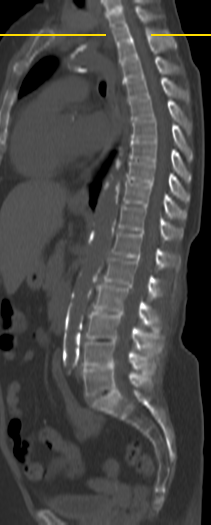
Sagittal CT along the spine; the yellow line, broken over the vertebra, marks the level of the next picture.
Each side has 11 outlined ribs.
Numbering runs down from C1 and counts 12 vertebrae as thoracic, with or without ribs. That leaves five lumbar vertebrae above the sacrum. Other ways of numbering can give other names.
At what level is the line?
Level: T2.
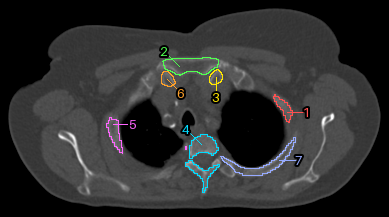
Axial CT, bone window.
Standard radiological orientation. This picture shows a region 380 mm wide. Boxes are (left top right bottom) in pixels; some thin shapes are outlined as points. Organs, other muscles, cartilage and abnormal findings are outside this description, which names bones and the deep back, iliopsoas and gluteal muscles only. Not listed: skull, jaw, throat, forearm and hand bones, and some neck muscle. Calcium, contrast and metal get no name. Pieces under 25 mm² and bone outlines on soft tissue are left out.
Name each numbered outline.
1: left 2nd rib
2: sternum
3: left clavicle
4: T2 vertebra
5: right 2nd rib
6: right clavicle
7: left 3rd rib
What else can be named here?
Part of T3: (220 165 233 176) and (213 159 219 164)
Left 1st rib: (233 67 255 89)
Right 1st rib: (128 73 152 106)
Right 3rd rib: (153 169 171 178)
Left scapula: outline 330,113 333,113 334,117 325,126 325,141 313,164 313,170 318,177 312,182 298,181 284,187 286,182 300,177 309,168 322,142 321,119
Right scapula: outline 61,130 75,136 81,156 93,172 119,178 126,189 118,188 116,183 100,176 90,181 88,194 82,193 78,187 84,180 84,172 73,147 58,136
Left deep back muscles: (209 174 235 192)
Right deep back muscles: (169 173 198 192)